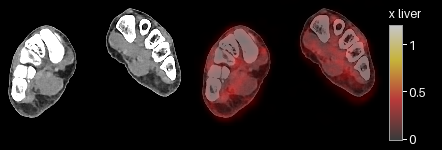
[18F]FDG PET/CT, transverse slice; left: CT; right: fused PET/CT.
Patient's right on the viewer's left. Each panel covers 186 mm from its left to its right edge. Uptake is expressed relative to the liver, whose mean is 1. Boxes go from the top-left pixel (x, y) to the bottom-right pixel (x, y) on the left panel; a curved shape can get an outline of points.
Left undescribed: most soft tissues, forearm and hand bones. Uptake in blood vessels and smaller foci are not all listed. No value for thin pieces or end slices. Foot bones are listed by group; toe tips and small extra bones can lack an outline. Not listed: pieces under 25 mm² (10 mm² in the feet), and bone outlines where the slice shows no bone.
Ankle or foot level.
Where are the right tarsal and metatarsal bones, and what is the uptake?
At (12, 28) to (64, 100); about 0.1 x liver.
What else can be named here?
Left metatarsals: outline (124, 15) (149, 19) (152, 26) (163, 33) (175, 59) (175, 80) (170, 80) (161, 64) (154, 60) (153, 51) (145, 46) (140, 27) (136, 28) (132, 41) (125, 40) (116, 26); about 0.1 x liver